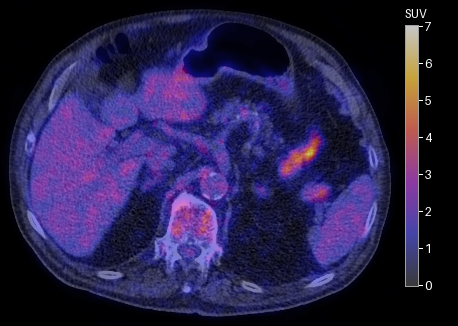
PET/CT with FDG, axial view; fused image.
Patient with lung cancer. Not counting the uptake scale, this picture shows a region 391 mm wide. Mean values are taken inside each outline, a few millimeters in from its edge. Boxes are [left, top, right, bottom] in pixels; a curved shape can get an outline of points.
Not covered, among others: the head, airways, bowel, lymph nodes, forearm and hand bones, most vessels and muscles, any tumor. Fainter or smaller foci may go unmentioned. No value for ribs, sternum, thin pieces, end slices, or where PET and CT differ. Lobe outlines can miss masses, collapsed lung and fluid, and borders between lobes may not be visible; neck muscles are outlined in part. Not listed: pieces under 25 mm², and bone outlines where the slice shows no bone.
Abdomen.
On this slice:
- Left adrenal gland: [250, 184, 269, 194]
- Right adrenal gland: [141, 174, 158, 190]
- Gallbladder: [72, 63, 98, 108]; SUVmean 0.8, well below the liver
- Liver: [30, 69, 204, 256] and [155, 146, 174, 154]; SUVmean 2.1
- Pancreas: outline 233,97 251,101 268,115 272,134 283,140 274,150 265,143 257,126 252,130 246,122 230,126 226,122 207,120 215,109 and [278, 160, 300, 177]; SUVmean 1.4, below the liver
- Spleen: [307, 175, 372, 265]; SUVmean 1.9, similar to the liver
- Stomach: [173, 21, 295, 106]; SUVmean 0.6, well below the liver
- Aorta: [199, 172, 228, 199]; SUVmean 2.0, similar to the liver
- Inferior vena cava: [145, 154, 174, 170]; SUVmean 1.8, similar to the liver
- Portal and splenic vein: [124, 134, 160, 154] and [252, 144, 263, 156]; SUVmean 1.6, below the liver
- Left deep back muscles: [195, 274, 246, 302]; SUVmean 0.8
- Right deep back muscles: [121, 269, 178, 294]; SUVmean 0.7
- Vertebrae (parts of two levels): [161, 192, 218, 273] and [185, 284, 187, 292]; SUVmean 2.5
- Right ribs: [25, 134, 34, 150] and [27, 211, 44, 237] and [96, 271, 120, 277]
- Left ribs: [369, 146, 377, 165] and [367, 201, 377, 230] and [309, 274, 334, 285] and [242, 281, 263, 291]
Further areas of uptake in the abdomen or pelvis: [292, 140, 317, 161]; peak SUV 6.2 in this picture.